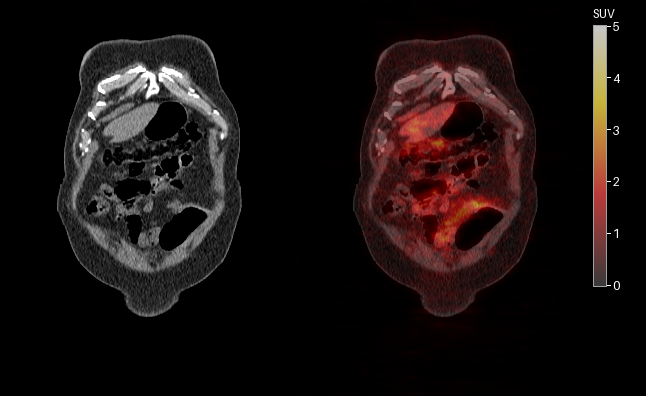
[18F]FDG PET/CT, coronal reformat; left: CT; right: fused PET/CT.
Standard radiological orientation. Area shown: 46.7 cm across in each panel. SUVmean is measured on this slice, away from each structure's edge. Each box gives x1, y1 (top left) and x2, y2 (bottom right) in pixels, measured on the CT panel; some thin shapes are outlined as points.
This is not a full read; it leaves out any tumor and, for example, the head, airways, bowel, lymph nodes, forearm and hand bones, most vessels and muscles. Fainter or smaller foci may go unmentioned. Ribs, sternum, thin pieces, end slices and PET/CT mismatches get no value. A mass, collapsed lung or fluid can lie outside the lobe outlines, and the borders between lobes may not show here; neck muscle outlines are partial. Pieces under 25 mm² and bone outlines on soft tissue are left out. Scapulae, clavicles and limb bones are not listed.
The plane lies in the front part of the trunk.
The liver is at x1=101 y1=103 x2=158 y2=142, mean SUV 1.7. The stomach with its contents is at x1=144 y1=101 x2=187 y2=140, mean SUV 0.2. Sternum: x1=144 y1=69 x2=155 y2=82. Right rib at x1=98 y1=81 x2=103 y2=91.